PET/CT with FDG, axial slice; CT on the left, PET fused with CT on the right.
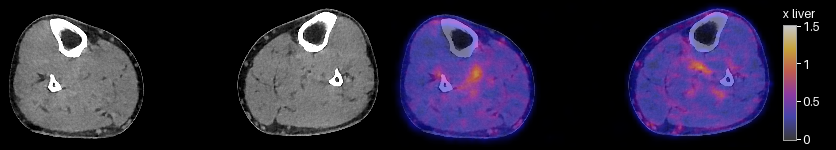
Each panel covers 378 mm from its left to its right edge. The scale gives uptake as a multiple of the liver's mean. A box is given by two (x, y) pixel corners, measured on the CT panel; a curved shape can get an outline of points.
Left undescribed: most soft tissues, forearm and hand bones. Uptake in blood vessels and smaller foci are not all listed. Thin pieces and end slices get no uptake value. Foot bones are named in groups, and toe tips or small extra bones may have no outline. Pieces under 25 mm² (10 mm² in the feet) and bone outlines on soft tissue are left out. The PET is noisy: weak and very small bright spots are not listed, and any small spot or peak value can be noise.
The slice passes through the lower legs.
The left fibula is at (330, 68)-(343, 86). The right fibula is at (49, 74)-(60, 92). The left tibia is at (298, 11)-(337, 52), mean uptake 0.1 times the liver's. Right tibia, (50, 18)-(86, 57), mean uptake 0.1 times the liver's.